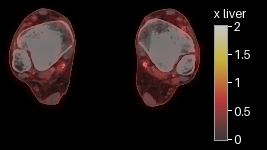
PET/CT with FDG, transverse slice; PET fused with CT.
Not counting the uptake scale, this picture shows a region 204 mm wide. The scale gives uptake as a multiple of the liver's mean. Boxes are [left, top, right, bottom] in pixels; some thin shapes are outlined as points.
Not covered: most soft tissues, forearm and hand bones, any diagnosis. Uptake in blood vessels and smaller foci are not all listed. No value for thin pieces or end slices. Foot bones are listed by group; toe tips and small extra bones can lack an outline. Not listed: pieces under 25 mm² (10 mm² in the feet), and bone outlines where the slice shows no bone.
The slice passes through the ankles or feet.
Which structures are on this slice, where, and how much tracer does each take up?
Structures:
- Left fibula: [177, 53, 196, 72]; mean uptake 0.1 times the liver's
- Right fibula: [12, 47, 31, 69]; mean uptake 0.1 times the liver's
- Left tibia: [138, 18, 194, 71]; mean uptake 0.1 times the liver's
- Right tibia: [17, 21, 73, 69]; mean uptake 0.1 times the liver's